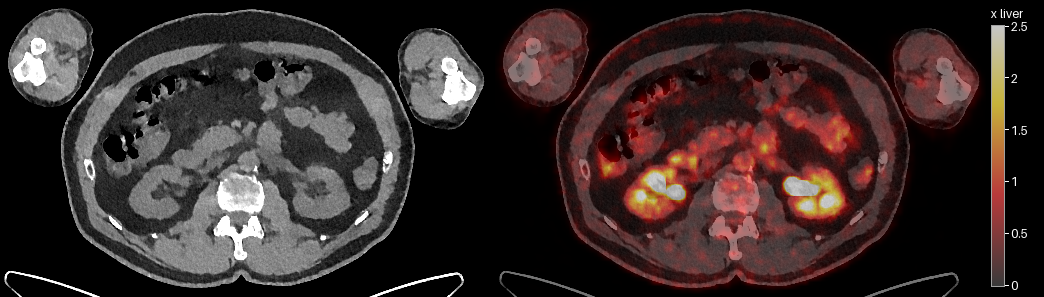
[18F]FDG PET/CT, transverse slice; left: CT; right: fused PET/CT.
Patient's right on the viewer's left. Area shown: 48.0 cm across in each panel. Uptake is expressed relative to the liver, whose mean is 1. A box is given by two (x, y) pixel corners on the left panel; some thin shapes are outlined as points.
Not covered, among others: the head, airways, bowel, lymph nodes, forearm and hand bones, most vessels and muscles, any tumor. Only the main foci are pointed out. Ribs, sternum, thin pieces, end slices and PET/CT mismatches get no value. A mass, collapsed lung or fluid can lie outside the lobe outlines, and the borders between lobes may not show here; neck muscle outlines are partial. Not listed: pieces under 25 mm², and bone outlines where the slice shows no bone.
Abdominal level.
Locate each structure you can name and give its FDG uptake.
Outlined structures:
- Left kidney: (294, 166)-(349, 217); mean uptake 1.9 times the liver's
- Right kidney: (129, 165)-(180, 217); mean uptake 1.6 times the liver's
- Pancreas: (194, 125)-(239, 155); mean uptake 0.7 times the liver's
- Aorta: (237, 151)-(259, 170); mean uptake 0.8 times the liver's
- Inferior vena cava: (208, 154)-(225, 165)
- Left deep back muscles: (248, 230)-(316, 271); mean uptake 0.2 times the liver's
- Right deep back muscles: (156, 230)-(232, 269); mean uptake 0.2 times the liver's
- Left psoas: (263, 181)-(287, 220); mean uptake 0.2 times the liver's
- Right psoas: (194, 184)-(213, 219); mean uptake 0.2 times the liver's
- Vertebrae (parts of two levels): (217, 174)-(263, 237) and (214, 214)-(228, 234) and (223, 225)-(245, 259) and (244, 225)-(254, 234); mean uptake 0.7 times the liver's
- Right ribs: (85, 160)-(93, 179) and (110, 217)-(121, 229)
- Left ribs: (384, 152)-(392, 171) and (354, 212)-(367, 223) and (320, 235)-(326, 239)
On PET there is increased uptake at (289, 177)-(324, 195), (305, 199)-(318, 210) and (325, 194)-(343, 208), in or next to the left kidney (highest among them: peak above 2.5 times the liver's mean, the top of the scale). Increased uptake in or close to the right kidney lies at (141, 190)-(152, 201) and (150, 172)-(189, 199); brightest of these: peak above 2.5 times the liver's mean, the top of the scale.